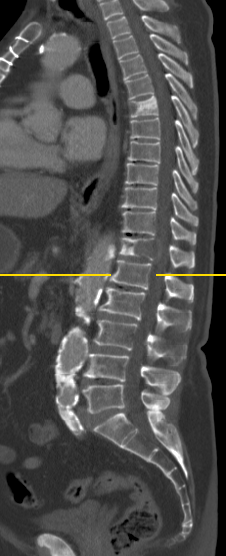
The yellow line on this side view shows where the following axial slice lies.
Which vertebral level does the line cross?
The line crosses the L1 vertebral body.
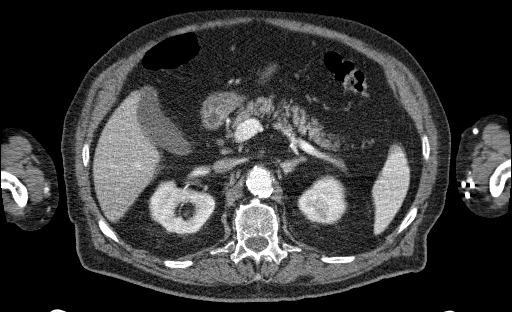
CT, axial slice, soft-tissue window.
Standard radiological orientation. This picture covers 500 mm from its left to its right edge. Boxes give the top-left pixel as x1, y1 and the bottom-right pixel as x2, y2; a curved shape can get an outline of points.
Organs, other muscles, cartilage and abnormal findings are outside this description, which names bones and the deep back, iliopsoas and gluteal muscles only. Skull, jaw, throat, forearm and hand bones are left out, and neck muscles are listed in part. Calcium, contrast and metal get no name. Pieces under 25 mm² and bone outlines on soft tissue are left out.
L1 vertebra: x1=214 y1=201 x2=300 y2=261. Left 10th rib at x1=423 y1=136 x2=428 y2=157. Left 11th rib at x1=400 y1=208 x2=416 y2=230. The left 12th rib is at x1=322 y1=256 x2=354 y2=261. The right 10th rib is at x1=83 y1=144 x2=88 y2=163. Right 11th rib: x1=100 y1=221 x2=116 y2=240. The right 12th rib is at x1=164 y1=261 x2=191 y2=266. Left humerus at x1=490 y1=161 x2=510 y2=196. Right humerus: x1=1 y1=172 x2=27 y2=206. Left deep back muscles at x1=263 y1=255 x2=331 y2=283. Right deep back muscles at x1=186 y1=258 x2=251 y2=283.